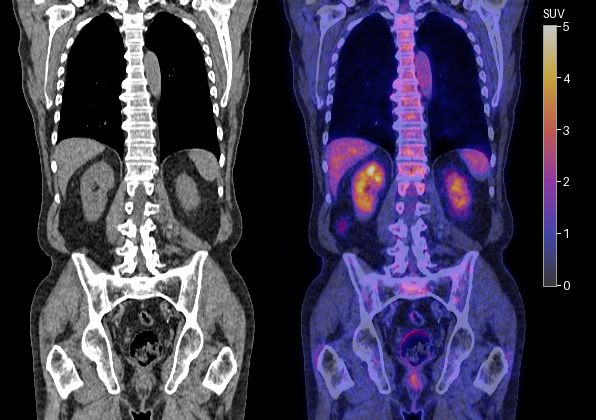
[18F]FDG PET/CT, coronal slice; left: CT; right: fused PET/CT.
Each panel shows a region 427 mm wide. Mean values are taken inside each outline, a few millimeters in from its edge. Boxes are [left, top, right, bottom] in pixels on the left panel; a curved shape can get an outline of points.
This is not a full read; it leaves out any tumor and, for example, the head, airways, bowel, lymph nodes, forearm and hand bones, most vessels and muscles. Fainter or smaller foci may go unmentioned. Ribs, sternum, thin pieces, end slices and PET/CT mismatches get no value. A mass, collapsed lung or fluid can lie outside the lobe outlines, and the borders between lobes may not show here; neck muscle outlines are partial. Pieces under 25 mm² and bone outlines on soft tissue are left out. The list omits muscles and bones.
The plane lies in the back part of the trunk.
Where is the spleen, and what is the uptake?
At [188, 148, 217, 181]; SUVmean 2.0.
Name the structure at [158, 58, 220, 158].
Left lower lobe, SUVmean 0.4.
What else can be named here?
Liver: [55, 137, 105, 198]; SUVmean 2.2
Right lower lobe: [57, 67, 124, 156]; SUVmean 0.5
Left upper lobe: [145, 13, 203, 68]; SUVmean 0.3
Right upper lobe: [67, 13, 124, 74]; SUVmean 0.3
Aorta: [143, 51, 161, 98]; SUVmean 1.8
Left kidney: [174, 172, 198, 211]; SUVmean 3.2
Right kidney: [80, 161, 113, 220]; SUVmean 3.1
On PET there is increased uptake at [87, 182, 92, 190], [96, 167, 102, 175] and [104, 176, 108, 181], in or next to the right kidney (brightest of these: peak above SUV 5, the top of the scale).